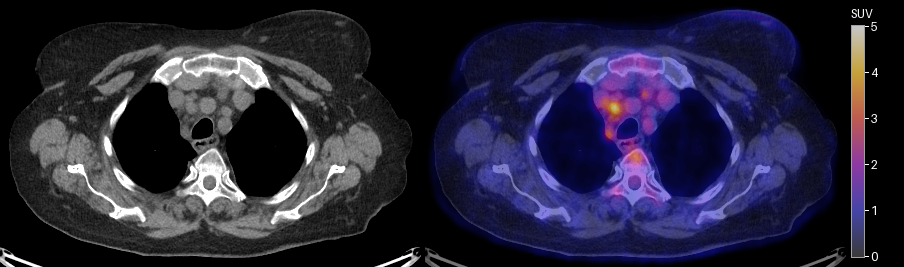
PET/CT with FDG, transverse slice; CT on the left, PET fused with CT on the right.
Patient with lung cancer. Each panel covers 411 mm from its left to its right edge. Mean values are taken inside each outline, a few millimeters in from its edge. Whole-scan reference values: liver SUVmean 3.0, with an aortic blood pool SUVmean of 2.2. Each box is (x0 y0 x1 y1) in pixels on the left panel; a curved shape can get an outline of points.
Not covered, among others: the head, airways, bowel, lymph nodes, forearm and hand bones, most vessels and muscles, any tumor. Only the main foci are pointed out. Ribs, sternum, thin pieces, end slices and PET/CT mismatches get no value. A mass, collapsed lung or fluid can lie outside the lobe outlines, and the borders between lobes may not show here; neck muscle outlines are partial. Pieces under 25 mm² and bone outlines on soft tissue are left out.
Thoracic level.
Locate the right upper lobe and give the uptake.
At (113 83 194 192); SUVmean about 0.5, well below the liver.
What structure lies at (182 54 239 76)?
Sternum.
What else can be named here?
Right ribs: (151 65 167 84) and (110 101 126 127) and (105 138 111 155) and (186 167 196 180) and (114 170 133 190)
Right deep back muscles: (171 196 202 218); SUVmean about 1.0
Left upper lobe: (227 88 305 195); SUVmean about 0.4, well below the liver
Right scapula: outline 77,164 82,165 87,181 93,189 119,206 138,207 143,218 134,213 112,216 112,204 94,192 81,173 69,171 69,165
Left deep back muscles: (209 198 238 217); SUVmean about 1.0
Vertebrae (parts of two levels): (195 149 225 172) and (180 173 237 203); SUVmean about 2.2
Left scapula: outline 333,165 343,166 344,169 329,176 324,188 299,208 298,217 280,216 272,220 277,211 293,209 317,193 323,187
Left ribs: (251 71 270 89) and (292 107 307 130) and (305 145 313 163) and (223 171 244 198) and (264 184 296 204)
Focal uptake in the chest, right of the midline, at (186 105 192 110): peak SUV 4.6 in this picture.